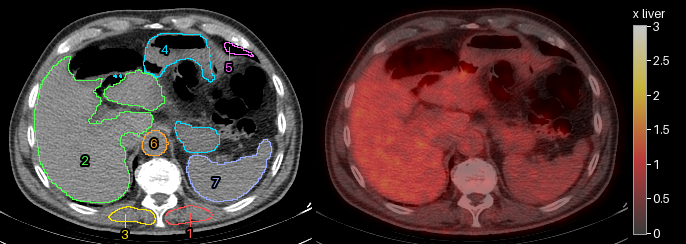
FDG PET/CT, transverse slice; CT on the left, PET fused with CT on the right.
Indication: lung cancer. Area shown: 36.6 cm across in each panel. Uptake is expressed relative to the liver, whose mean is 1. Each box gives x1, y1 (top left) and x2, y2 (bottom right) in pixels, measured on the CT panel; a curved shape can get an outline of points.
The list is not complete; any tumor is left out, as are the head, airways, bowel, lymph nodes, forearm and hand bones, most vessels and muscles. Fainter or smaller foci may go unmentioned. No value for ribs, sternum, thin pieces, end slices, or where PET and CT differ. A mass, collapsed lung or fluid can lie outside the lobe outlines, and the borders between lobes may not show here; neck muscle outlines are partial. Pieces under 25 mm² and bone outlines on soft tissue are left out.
Level of the lung bases and upper abdomen.
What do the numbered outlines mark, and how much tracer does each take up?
1: left deep back muscles, mean uptake 0.4 times the liver's
2: liver, mean uptake on this slice 1.0 times the whole liver's mean
3: right deep back muscles, mean uptake 0.4 times the liver's
4: stomach, mean uptake 0.5 times the liver's
5: left upper lobe
6: aorta, mean uptake 0.7 times the liver's
7: spleen, mean uptake 0.7 times the liver's
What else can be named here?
Inferior vena cava: x1=121 y1=133 x2=137 y2=147
Portal and splenic vein: x1=97 y1=110 x2=118 y2=122
Vertebrae (parts of two levels): x1=161 y1=160 x2=168 y2=165 and x1=142 y1=163 x2=176 y2=193 and x1=144 y1=195 x2=152 y2=202 and x1=168 y1=195 x2=175 y2=201 and outline 143,201 157,207 171,202 175,202 175,205 163,212 161,215 162,225 158,225 155,212 151,208 142,205
Right ribs: x1=59 y1=45 x2=63 y2=51 and x1=29 y1=85 x2=37 y2=107 and x1=28 y1=126 x2=33 y2=146 and x1=35 y1=166 x2=48 y2=187 and x1=70 y1=204 x2=95 y2=213
Left ribs: x1=273 y1=76 x2=283 y2=95 and x1=279 y1=114 x2=285 y2=132 and x1=272 y1=154 x2=282 y2=174 and x1=224 y1=197 x2=253 y2=211